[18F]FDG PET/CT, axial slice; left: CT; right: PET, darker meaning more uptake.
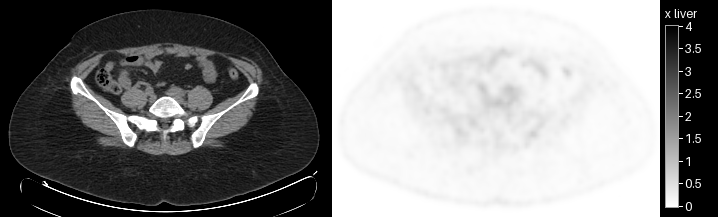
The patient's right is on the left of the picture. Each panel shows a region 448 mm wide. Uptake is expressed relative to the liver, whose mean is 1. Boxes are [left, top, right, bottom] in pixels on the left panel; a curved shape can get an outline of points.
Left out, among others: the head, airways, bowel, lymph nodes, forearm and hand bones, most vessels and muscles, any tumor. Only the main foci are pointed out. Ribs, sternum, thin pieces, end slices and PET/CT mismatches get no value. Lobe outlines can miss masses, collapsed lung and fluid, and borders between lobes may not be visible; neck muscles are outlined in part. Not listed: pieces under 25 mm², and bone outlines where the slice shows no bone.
Pelvis.
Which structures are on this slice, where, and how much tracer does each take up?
[{"structure": "left iliac artery", "location": "[172, 86, 184, 94]"}, {"structure": "right iliac artery", "location": "[145, 86, 152, 94]"}, {"structure": "left iliac vein", "location": "[167, 89, 183, 103]"}, {"structure": "right iliac vein", "location": "[148, 94, 155, 102]"}, {"structure": "left deep back muscles", "location": "[168, 134, 189, 154]", "uptake": "mean uptake 0.3 times the liver's"}, {"structure": "right deep back muscles", "location": "[138, 134, 162, 153]", "uptake": "mean uptake 0.3 times the liver's"}, {"structure": "right gluteus maximus", "location": "[97, 138, 121, 146]"}, {"structure": "left gluteus medius", "location": "[208, 99, 255, 138]", "uptake": "mean uptake 0.2 times the liver's"}, {"structure": "right gluteus medius", "location": "[72, 95, 119, 135]", "uptake": "mean uptake 0.3 times the liver's"}, {"structure": "left psoas", "location": "[186, 87, 210, 109]", "uptake": "mean uptake 0.2 times the liver's"}, {"structure": "left iliacus", "location": "outline 234,97 236,97 235,99 222,109 210,114 207,113 218,104"}, {"structure": "right psoas", "location": "[121, 88, 146, 108]", "uptake": "mean uptake 0.3 times the liver's"}, {"structure": "right iliacus", "location": "outline 92,92 110,102 120,111 115,111 105,106 92,94"}, {"structure": "left ilium", "location": "outline 252,84 257,87 256,95 222,114 206,131 201,143 194,146 192,136 201,126 202,118 222,112 233,105", "uptake": "mean uptake 0.5 times the liver's"}, {"structure": "right ilium", "location": "outline 74,77 79,78 86,90 103,106 125,117 128,128 135,135 131,146 124,141 118,126 103,109 93,100 73,91 71,83", "uptake": "mean uptake 0.5 times the liver's"}, {"structure": "sacrum", "location": "[128, 116, 155, 129] and [188, 117, 196, 125]"}, {"structure": "vertebra", "location": "[149, 97, 183, 116] and [172, 126, 180, 131]", "uptake": "mean uptake 0.6 times the liver's"}]